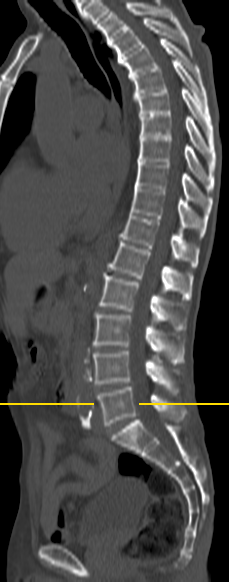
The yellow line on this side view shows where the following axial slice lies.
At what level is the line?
The slice is at L5.
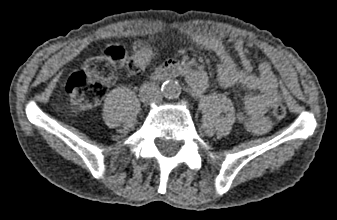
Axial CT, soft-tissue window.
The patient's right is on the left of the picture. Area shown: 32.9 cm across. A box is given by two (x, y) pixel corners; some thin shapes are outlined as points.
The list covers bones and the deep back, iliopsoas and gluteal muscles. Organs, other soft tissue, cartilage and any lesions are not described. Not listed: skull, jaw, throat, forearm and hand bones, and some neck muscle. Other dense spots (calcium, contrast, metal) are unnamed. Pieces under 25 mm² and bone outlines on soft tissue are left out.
[{"structure": "L5 vertebra", "location": "outline (154, 106) (185, 108) (197, 136) (206, 145) (195, 137) (191, 139) (189, 152) (196, 165) (192, 168) (186, 162) (178, 162) (167, 174) (163, 192) (159, 191) (157, 158) (140, 155) (145, 139) (140, 137) (133, 143) (125, 142) (142, 127)"}, {"structure": "left ilium", "location": "outline (305, 110) (312, 113) (316, 123) (311, 133) (290, 139) (250, 159) (235, 173) (223, 193) (216, 191) (216, 178) (229, 153) (273, 139)"}, {"structure": "right ilium", "location": "outline (31, 100) (66, 130) (102, 150) (104, 170) (101, 177) (94, 177) (83, 158) (57, 135) (27, 118) (25, 106)"}, {"structure": "left deep back muscles", "location": "(171, 170)-(212, 203)"}, {"structure": "right deep back muscles", "location": "(108, 158)-(158, 199)"}, {"structure": "left gluteus medius", "location": "outline (294, 138) (301, 141) (301, 145) (283, 165) (249, 182) (234, 182) (237, 173) (248, 163)"}, {"structure": "right gluteus medius", "location": "outline (42, 132) (56, 136) (78, 153) (82, 166) (54, 151) (43, 139)"}, {"structure": "left psoas", "location": "(199, 95)-(232, 134)"}, {"structure": "left iliacus", "location": "(231, 138)-(264, 149)"}, {"structure": "right psoas", "location": "(102, 87)-(139, 129)"}, {"structure": "right iliacus", "location": "(76, 130)-(87, 139)"}]